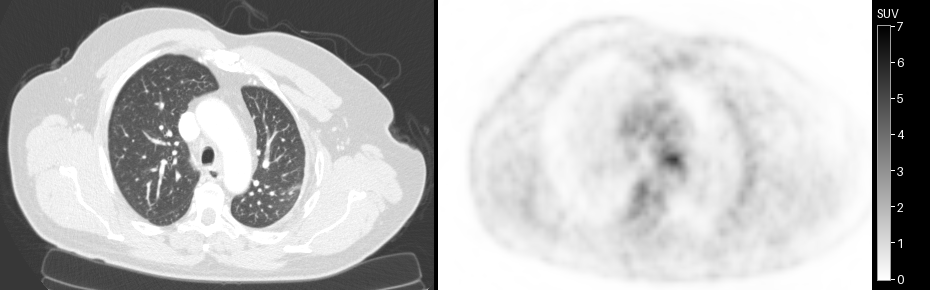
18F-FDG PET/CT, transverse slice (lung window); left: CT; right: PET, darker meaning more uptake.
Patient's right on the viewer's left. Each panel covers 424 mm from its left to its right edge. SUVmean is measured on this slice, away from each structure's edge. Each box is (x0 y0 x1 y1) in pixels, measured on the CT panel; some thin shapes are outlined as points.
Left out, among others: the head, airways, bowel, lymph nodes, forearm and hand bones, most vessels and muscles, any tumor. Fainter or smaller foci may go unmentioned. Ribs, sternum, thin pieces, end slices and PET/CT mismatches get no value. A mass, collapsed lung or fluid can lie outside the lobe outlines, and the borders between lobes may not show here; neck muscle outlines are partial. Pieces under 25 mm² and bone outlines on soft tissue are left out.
Chest.
Right lower lobe at outline 190,197 192,199 189,207 175,222 167,225 149,222 178,208. Left upper lobe, (231 86 304 228), SUVmean about 0.5. Right upper lobe, (108 54 218 220), SUVmean about 0.5. Aorta, (196 101 250 191), SUVmean about 2.1 outside the focus. The left deep back muscles are at (211 234 241 254), SUVmean about 1.1. Right deep back muscles, (171 232 201 254), SUVmean about 0.9. Left scapula: outline 351,191 365,194 350,204 347,215 340,222 316,235 309,243 308,251 285,249 287,245 305,244 315,234 339,220 346,211. Right scapula: outline 60,167 74,168 82,200 113,233 121,236 121,239 108,236 105,225 79,201 74,181 62,174. Sternum at (211 50 239 71). The vertebrae (parts of two levels) are at (205 183 221 191) and outline 196,191 222,197 219,216 235,229 238,236 231,237 222,230 206,236 195,228 180,233 180,224 196,219 and (203 244 207 250). Right ribs at outline 153,52 156,52 156,54 125,78 106,108 109,95 120,77 129,67 and (100 149 113 193) and (133 221 161 234). The left ribs are at (262 75 296 116) and (316 154 322 183) and (305 192 318 216) and (222 207 232 221) and (237 227 243 232) and (250 232 285 243).
There is a focus of increased uptake in the aorta (peak SUV 5.4 in this picture), at (227 155 240 164).